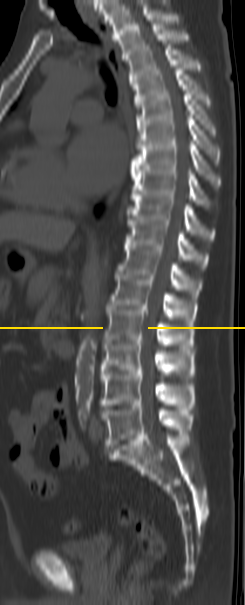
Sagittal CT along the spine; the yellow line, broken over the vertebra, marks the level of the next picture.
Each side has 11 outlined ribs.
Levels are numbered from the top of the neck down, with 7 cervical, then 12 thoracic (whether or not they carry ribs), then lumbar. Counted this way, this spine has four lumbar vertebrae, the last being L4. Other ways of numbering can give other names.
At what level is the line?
The line crosses the L1 vertebral body.
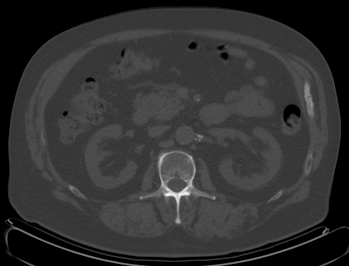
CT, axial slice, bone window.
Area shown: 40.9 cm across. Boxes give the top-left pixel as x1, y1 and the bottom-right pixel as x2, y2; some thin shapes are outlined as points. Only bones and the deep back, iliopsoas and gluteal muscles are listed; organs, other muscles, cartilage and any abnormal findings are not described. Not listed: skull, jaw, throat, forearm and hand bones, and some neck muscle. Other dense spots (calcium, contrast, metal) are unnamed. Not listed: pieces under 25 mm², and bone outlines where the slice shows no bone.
L1 vertebra at outline 171,151 181,151 191,156 195,168 191,184 196,190 214,197 182,195 179,198 178,223 177,204 173,196 162,194 140,198 157,191 161,186 159,157. The left 10th rib is at x1=305 y1=153 x2=311 y2=173. The left 11th rib is at x1=269 y1=190 x2=282 y2=201. The right 11th rib is at x1=69 y1=185 x2=83 y2=198. Left deep back muscles at x1=182 y1=199 x2=244 y2=236. Right deep back muscles: x1=103 y1=201 x2=172 y2=235. Left psoas: x1=201 y1=166 x2=210 y2=187. Right psoas at x1=143 y1=170 x2=151 y2=188.